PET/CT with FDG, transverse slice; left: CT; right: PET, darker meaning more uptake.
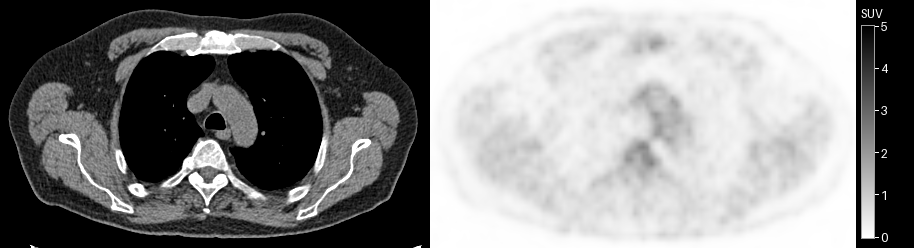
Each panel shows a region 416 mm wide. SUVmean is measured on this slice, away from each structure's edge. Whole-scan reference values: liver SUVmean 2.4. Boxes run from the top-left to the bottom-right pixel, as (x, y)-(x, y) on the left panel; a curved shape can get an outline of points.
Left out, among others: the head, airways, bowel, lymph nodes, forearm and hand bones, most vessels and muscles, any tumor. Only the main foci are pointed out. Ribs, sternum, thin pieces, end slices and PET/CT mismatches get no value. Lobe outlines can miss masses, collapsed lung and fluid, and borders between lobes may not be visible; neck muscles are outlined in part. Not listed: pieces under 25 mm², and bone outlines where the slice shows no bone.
The slice passes through the chest.
The lower lobe of the left lung is at (258, 177)-(295, 190). Upper lobe of the left lung, (228, 52)-(320, 183), mean SUV 0.4, well below the liver. Upper lobe of the right lung, (119, 52)-(213, 182), mean SUV 0.4, well below the liver. Aorta, (213, 86)-(257, 145), mean SUV 1.3, below the liver. The left paraspinal muscles are at (213, 191)-(246, 213), mean SUV 0.6. Right paraspinal muscles, (170, 189)-(201, 211), mean SUV 0.5. The left scapula is at outline (359, 139) (368, 139) (370, 143) (354, 155) (349, 176) (322, 198) (313, 215) (298, 218) (301, 210) (313, 205) (327, 189) (348, 173) (352, 146). Right scapula, outline (62, 134) (74, 134) (78, 138) (80, 162) (89, 177) (129, 205) (132, 211) (111, 207) (109, 194) (93, 184) (82, 172) (77, 150) (59, 139), mean SUV 0.9. Sternum at (191, 31)-(240, 54). The vertebrae (parts of two levels) are at (190, 140)-(226, 170) and (190, 172)-(201, 180) and (214, 175)-(224, 180) and (188, 178)-(227, 203), mean SUV 1.8. The right ribs are at (147, 40)-(163, 54) and (116, 150)-(124, 173) and (162, 159)-(191, 187) and (130, 184)-(147, 196). Left ribs: (274, 44)-(281, 49) and (315, 140)-(326, 173) and (226, 167)-(263, 198) and (288, 186)-(307, 202).